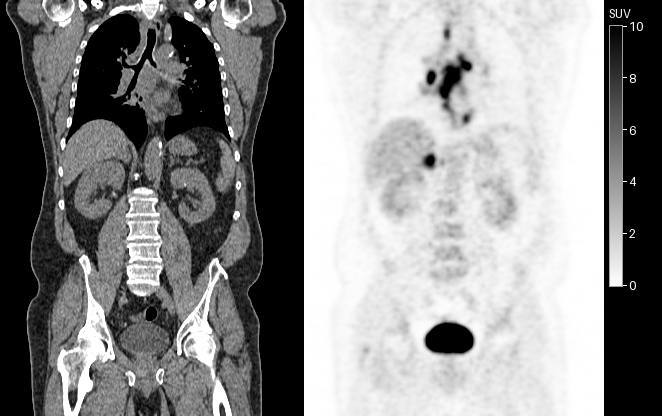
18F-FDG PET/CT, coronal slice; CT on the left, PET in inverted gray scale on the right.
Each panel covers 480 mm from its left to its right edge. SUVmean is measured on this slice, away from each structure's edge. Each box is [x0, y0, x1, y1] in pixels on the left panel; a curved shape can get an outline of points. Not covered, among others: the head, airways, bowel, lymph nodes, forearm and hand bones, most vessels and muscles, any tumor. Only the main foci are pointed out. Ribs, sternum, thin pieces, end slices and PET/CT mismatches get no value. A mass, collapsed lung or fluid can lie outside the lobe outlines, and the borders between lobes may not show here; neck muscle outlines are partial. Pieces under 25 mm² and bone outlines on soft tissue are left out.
The plane lies in the middle of the trunk.
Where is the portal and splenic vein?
At [194, 161, 197, 164].
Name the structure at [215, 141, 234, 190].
Spleen, SUVmean 1.6.
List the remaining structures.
Right humerus: [42, 0, 74, 21]; SUVmean 0.8
Right femur: [57, 337, 103, 415]; SUVmean 1.1
Right clavicle: [92, 0, 101, 8]
Left femur: outline 194,332 204,332 212,335 214,343 212,368 214,376 220,382 227,399 231,415 213,415 213,379 210,367 191,355 188,357 184,351 183,345 188,335; SUVmean 0.9
Right iliopsoas: [90, 197, 127, 308]; SUVmean 0.9
Aorta: [144, 137, 160, 177] and [158, 45, 173, 57]; SUVmean 2.1
Right gluteus minimus: outline 84,298 86,305 85,321 74,340 67,346 63,346 77,323; SUVmean 0.9
Stomach: [168, 135, 196, 155]; SUVmean 2.4
Left kidney: [170, 169, 214, 224]; SUVmean 2.4
Left ilium and acetabulum: outline 213,259 217,259 226,276 220,273 210,290 206,315 210,333 192,334 186,340 182,338 180,341 180,353 177,353 178,330 208,286 208,279 210,278 208,266; SUVmean 1.6
Left gluteus minimus: outline 213,292 215,294 217,323 226,337 224,342 211,327 208,319 208,302; SUVmean 0.8
Left humerus: [220, 0, 251, 23]; SUVmean 0.8
Left scapula: [224, 21, 235, 29] and [210, 0, 215, 10]
Right lower lobe: [67, 81, 146, 147]; SUVmean 0.6
Left clavicle: [194, 0, 204, 8]
Left lower lobe: [164, 97, 229, 140]; SUVmean 0.7
Left atrium: [154, 94, 162, 100]
Pulmonary artery: [164, 62, 180, 74]; SUVmean 1.5
Left gluteus medius: [216, 277, 240, 338]; SUVmean 1.0
Right kidney: [74, 161, 124, 218]; SUVmean 2.6
Vertebrae (parts of 7 levels): [142, 0, 158, 5] and [141, 4, 157, 18] and [134, 187, 149, 192] and [129, 197, 155, 214] and [128, 221, 157, 239] and [128, 242, 159, 261] and [127, 264, 160, 284]; SUVmean 2.5
Left ribs: [184, 13, 191, 20] and [202, 28, 209, 35] and [213, 43, 219, 50] and [218, 58, 223, 65] and [221, 71, 224, 80] and [223, 88, 226, 96] and [225, 105, 228, 115] and [227, 127, 232, 136] and [235, 152, 239, 160] and [236, 182, 240, 188] and [233, 212, 239, 218]
Left upper lobe: [169, 17, 224, 121]; SUVmean 0.6
Right gluteus medius: [49, 262, 81, 353]; SUVmean 0.9
Right upper lobe: [78, 15, 139, 87]; SUVmean 0.5
Right inferior pubic (ischiopubic) ramus: [125, 371, 134, 385]
Left iliac vein: [156, 287, 174, 314]; SUVmean 1.5
Left adrenal gland: [168, 157, 175, 166]
Right ribs: [109, 6, 138, 14] and [89, 26, 97, 31] and [81, 41, 85, 48] and [76, 56, 80, 63] and [73, 69, 77, 76] and [71, 82, 75, 91] and [70, 99, 74, 108] and [67, 118, 70, 126] and [61, 139, 64, 149] and [58, 167, 62, 175] and [59, 201, 63, 209]
Liver: [63, 120, 128, 185]; SUVmean 2.6
Sacrum: [133, 289, 146, 295]
Right scapula: [58, 19, 70, 27] and [78, 0, 85, 10]
Urinary bladder: [120, 324, 168, 351]; peak above SUV 10, the top of the scale
Right ilium and acetabulum: outline 82,255 85,255 88,260 89,286 102,309 105,327 110,337 111,349 114,354 113,359 103,359 103,354 107,349 105,346 103,348 97,340 79,336 80,330 86,323 88,306 86,279 79,261; SUVmean 1.5
Left inferior pubic (ischiopubic) ramus: [156, 367, 163, 383]
Left iliopsoas: [158, 202, 207, 318] and [204, 369, 212, 378]; SUVmean 0.8
On PET there is increased uptake at [204, 199, 207, 205], in or next to the left kidney (peak SUV 4.3 in this picture). On PET there is increased uptake at [117, 152, 132, 170], in or next to the right kidney (peak above SUV 10, the top of the scale).
An area of increased uptake lies in the chest, near the midline, next to the right lower lobe, covering [118, 52, 168, 123]; peak above SUV 10, the top of the scale. A focus of increased uptake lies in the chest, left of the midline, next to the left lower lobe, at [157, 109, 167, 125]; peak SUV 8.9 in this picture. There is a focus of increased uptake in the chest, near the midline, next to the right upper lobe (peak SUV 8.1 in this picture), at [139, 22, 146, 40]. A focus of increased uptake lies in the chest, right of the midline, at [133, 62, 135, 65]; peak SUV 3.7 in this picture.